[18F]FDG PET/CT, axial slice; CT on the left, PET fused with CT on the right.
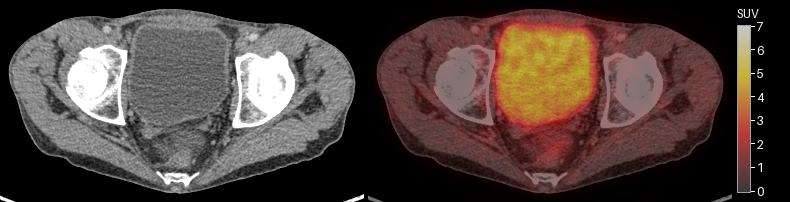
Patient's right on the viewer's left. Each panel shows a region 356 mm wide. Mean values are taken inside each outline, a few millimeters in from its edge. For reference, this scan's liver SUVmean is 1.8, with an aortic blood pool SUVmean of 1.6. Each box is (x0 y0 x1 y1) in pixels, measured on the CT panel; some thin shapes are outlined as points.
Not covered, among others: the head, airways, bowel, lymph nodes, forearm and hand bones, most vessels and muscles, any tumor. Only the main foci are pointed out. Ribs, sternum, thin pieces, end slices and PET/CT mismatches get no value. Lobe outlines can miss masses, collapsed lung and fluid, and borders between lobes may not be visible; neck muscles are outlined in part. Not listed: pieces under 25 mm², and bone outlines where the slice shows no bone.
The slice passes through the pelvis.
[{"structure": "urinary bladder", "location": "(131 27 226 118)", "uptake": "peak SUV 5.3 in this picture"}, {"structure": "left external iliac or femoral artery", "location": "(249 32 257 41)"}, {"structure": "right external iliac or femoral artery", "location": "(103 25 109 33)"}, {"structure": "left external iliac or femoral vein", "location": "(235 37 248 50)"}, {"structure": "right external iliac or femoral vein", "location": "(110 29 122 39)"}, {"structure": "left gluteus maximus", "location": "outline 287,122 330,124 302,147 271,154 228,173 209,174 209,169 224,152", "uptake": "SUVmean 0.7"}, {"structure": "right gluteus maximus", "location": "outline 32,112 88,126 145,163 153,172 153,178 144,178 105,159 57,144 41,130", "uptake": "SUVmean 0.7"}, {"structure": "left gluteus medius", "location": "(300 58 346 122)", "uptake": "SUVmean 0.8"}, {"structure": "right gluteus medius", "location": "(13 54 57 116)", "uptake": "SUVmean 0.8"}, {"structure": "left gluteus minimus", "location": "(287 52 319 110)", "uptake": "SUVmean 0.7"}, {"structure": "right gluteus minimus", "location": "outline 47,51 52,54 52,73 76,108 67,107 44,81 41,63", "uptake": "SUVmean 0.8"}, {"structure": "left iliopsoas", "location": "(250 28 300 54)", "uptake": "SUVmean 0.7"}, {"structure": "right iliopsoas", "location": "(60 20 108 45)", "uptake": "SUVmean 0.8"}, {"structure": "left ilium and acetabulum", "location": "(232 52 294 127)", "uptake": "SUVmean 0.6"}, {"structure": "right ilium and acetabulum", "location": "(72 45 126 124)", "uptake": "SUVmean 0.7"}, {"structure": "coccyx or lowest sacrum", "location": "(163 172 194 184)"}, {"structure": "left femur", "location": "(261 77 279 94)"}, {"structure": "right femur", "location": "(67 59 107 99)", "uptake": "SUVmean 0.4"}]